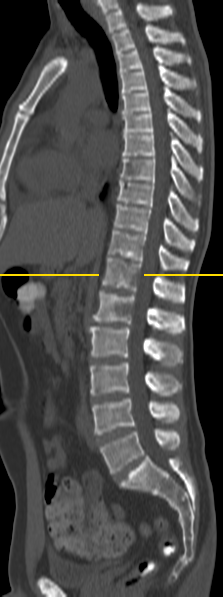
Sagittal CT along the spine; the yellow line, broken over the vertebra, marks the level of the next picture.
The slice is at T12.
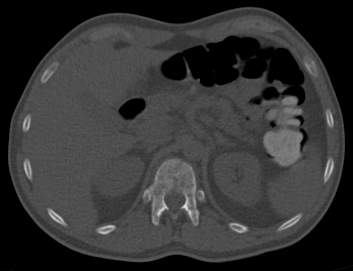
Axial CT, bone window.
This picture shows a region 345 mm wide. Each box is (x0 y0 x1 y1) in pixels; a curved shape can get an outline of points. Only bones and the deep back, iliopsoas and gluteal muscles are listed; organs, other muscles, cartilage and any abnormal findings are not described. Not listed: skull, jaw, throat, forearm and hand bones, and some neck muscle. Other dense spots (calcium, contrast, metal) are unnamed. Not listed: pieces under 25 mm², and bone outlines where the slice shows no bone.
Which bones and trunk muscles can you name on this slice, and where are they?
T12: (150 158 198 225). The left rib 7 is at (304 61 315 74). The left rib 8 is at (326 109 332 127). The left rib 9 is at (324 157 332 182). The left rib 10 is at (278 214 302 230). Left rib 11: (230 223 248 233). Left rib 12 at (197 191 203 200). Right rib 7 at (41 63 58 82). Right rib 8 at (22 114 31 130). Right rib 9 at (24 158 31 179). Right rib 10 at (47 208 66 225). Right rib 11 at (96 226 114 233). The right rib 12 is at (143 189 150 201). The left paraspinal muscles are at (181 217 245 248). Right paraspinal muscles at (109 215 169 247).